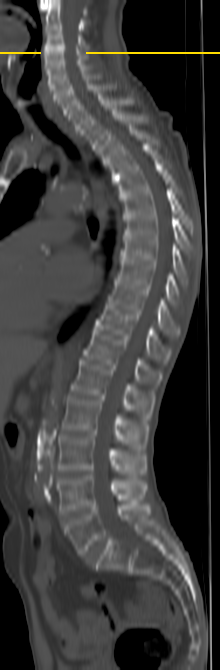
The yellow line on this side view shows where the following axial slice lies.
Level: C4.
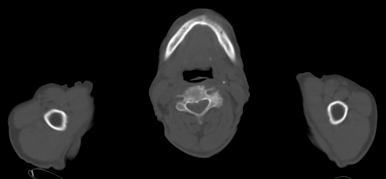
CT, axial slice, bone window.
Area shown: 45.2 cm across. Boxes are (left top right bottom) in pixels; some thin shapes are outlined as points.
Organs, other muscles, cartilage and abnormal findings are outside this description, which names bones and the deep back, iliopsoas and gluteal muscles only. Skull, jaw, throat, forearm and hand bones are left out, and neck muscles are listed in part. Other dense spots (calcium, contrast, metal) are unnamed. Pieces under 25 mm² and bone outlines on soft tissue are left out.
C4 vertebra at (176 86 222 122). The left humerus is at (327 100 347 124). Right humerus: (44 108 67 130).